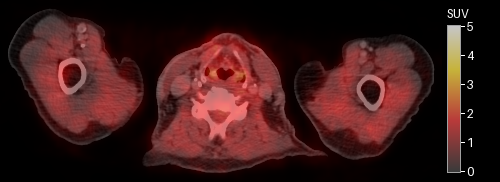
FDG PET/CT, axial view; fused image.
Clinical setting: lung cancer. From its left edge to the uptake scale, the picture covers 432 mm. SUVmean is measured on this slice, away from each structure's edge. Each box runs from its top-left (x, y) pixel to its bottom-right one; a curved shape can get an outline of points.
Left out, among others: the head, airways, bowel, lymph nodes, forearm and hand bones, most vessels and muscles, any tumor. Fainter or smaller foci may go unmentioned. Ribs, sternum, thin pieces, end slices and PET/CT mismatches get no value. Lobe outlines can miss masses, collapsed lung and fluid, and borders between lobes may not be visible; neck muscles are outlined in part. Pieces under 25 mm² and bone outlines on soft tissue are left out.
Level of the middle cervical spine.
| Structure | Location | Uptake |
|---|---|---|
| left humerus | (357, 74) to (383, 109) | mean SUV 0.5 |
| right humerus | (58, 57) to (85, 93) | mean SUV 1.0 |
| cervical vertebrae (parts of two levels) | (214, 88) to (226, 91) and (191, 92) to (247, 138) | mean SUV 1.7 |